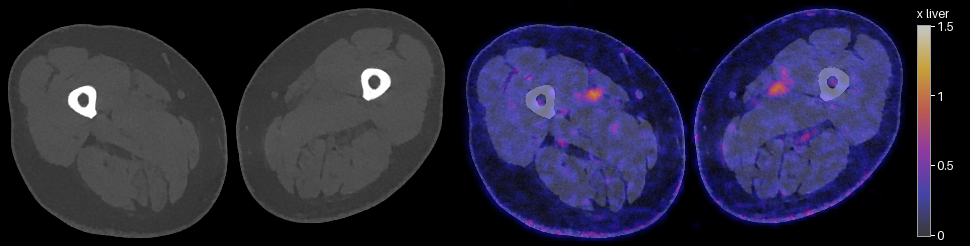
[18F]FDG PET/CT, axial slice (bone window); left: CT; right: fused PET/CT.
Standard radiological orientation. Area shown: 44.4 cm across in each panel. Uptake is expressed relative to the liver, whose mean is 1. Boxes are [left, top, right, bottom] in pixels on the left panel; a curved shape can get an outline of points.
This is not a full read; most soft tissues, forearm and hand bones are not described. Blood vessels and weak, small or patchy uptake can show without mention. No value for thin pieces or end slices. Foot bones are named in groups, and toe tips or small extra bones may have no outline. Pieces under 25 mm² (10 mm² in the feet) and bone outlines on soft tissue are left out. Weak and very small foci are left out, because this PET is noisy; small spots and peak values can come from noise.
The slice passes through the thighs.
Anatomy and uptake:
- Left femur: [361, 66, 391, 99]; mean uptake 0.2 times the liver's
- Right femur: [66, 83, 96, 118]; mean uptake 0.2 times the liver's